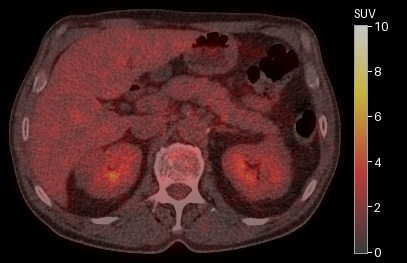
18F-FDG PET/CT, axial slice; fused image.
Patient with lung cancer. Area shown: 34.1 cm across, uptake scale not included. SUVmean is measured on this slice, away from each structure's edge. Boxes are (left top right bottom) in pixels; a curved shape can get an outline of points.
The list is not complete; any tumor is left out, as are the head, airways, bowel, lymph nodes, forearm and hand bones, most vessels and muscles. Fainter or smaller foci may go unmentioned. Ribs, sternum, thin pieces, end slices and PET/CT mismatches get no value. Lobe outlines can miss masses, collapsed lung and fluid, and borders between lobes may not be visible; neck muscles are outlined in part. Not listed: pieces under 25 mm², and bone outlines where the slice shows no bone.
Abdomen.
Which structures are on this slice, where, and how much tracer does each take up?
Left adrenal gland at (216 124 236 131). Left kidney, (222 140 292 199), SUVmean about 2.5, above the liver. Right kidney (74 143 141 197): SUVmean about 2.5, above the liver. Liver, (30 23 199 205), SUVmean about 2.0. Pancreas outline 180,75 218,83 226,89 233,103 263,115 272,121 278,133 268,134 233,125 209,105 192,97 167,99 156,94 168,80: SUVmean about 1.8, similar to the liver. Stomach, (184 30 236 74) and (156 67 167 76), SUVmean about 1.3, below the liver. Aorta (177 115 207 142): SUVmean about 1.7, similar to the liver. The inferior vena cava is at (131 115 164 139), SUVmean about 1.6, below the liver. The portal and splenic vein is at (136 95 167 109), SUVmean about 1.7, similar to the liver. The left deep back muscles are at (185 209 246 240), SUVmean about 0.8. The right deep back muscles are at (104 207 172 240), SUVmean about 0.7. Left psoas at (205 178 212 189). The right psoas is at (142 172 150 188). The vertebra is at (148 143 204 230), SUVmean about 2.1. Right ribs: (34 77 46 91) and (22 117 27 139) and (34 186 50 205) and (91 217 115 222). Left ribs: (319 115 326 136) and (302 180 315 199) and (244 218 269 223).
On PET there is increased uptake at (238 162 243 167) and (244 173 251 179), in or next to the left kidney (highest among them: peak SUV 4.2 in this picture). On PET there is increased uptake at (106 172 118 181), in or next to the right kidney (peak SUV 5.0 in this picture).